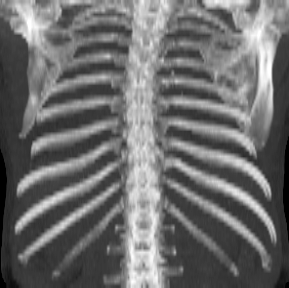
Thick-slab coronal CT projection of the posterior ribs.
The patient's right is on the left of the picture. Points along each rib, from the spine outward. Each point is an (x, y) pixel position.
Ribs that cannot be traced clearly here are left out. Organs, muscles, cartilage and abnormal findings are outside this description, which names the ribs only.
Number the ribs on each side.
Right 1st rib: (124, 1)
Left 1st rib: (203, 11)
Right 2nd rib: (123, 10) (80, 17)
Left 2nd rib: (221, 24)
Right 3rd rib: (121, 21) (100, 20) (79, 26)
Left 3rd rib: (179, 24) (199, 28) (219, 35)
Right 4th rib: (118, 39) (97, 38)
Left 4th rib: (176, 43) (196, 45)
Right 5th rib: (115, 58) (94, 58) (72, 65)
Left 5th rib: (172, 62) (193, 63)
Right 6th rib: (112, 77) (91, 78) (70, 85)
Left 6th rib: (170, 78) (190, 82) (211, 87)
Right 7th rib: (111, 102) (90, 102) (69, 108)
Left 7th rib: (169, 102) (190, 102) (211, 107)
Right 8th rib: (111, 122) (90, 129) (70, 137)
Left 8th rib: (169, 120) (191, 126) (212, 131)
Right 9th rib: (112, 144) (92, 156) (72, 166)
Left 9th rib: (170, 143) (192, 150) (213, 158)
Right 10th rib: (113, 165) (93, 181) (73, 191)
Left 10th rib: (171, 161) (193, 173) (214, 183)
Right 11th rib: (114, 186) (94, 203) (73, 217)
Left 11th rib: (172, 183) (194, 198) (214, 209)
Right 12th rib: (114, 211) (93, 234) (71, 254)
Left 12th rib: (173, 210) (193, 230) (213, 246)